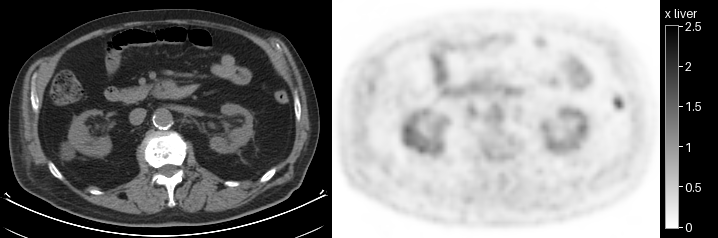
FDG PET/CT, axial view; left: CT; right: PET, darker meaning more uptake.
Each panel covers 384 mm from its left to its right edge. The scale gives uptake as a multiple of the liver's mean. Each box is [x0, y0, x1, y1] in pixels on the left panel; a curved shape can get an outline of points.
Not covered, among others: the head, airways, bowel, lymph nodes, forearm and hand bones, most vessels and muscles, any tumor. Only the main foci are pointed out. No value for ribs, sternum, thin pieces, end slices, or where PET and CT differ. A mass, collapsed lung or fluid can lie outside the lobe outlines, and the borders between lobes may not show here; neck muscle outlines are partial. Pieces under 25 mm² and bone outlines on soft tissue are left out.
Abdominal level.
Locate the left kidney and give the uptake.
At [210, 103, 252, 153]; mean uptake 0.9 times the liver's.
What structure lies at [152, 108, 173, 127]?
Aorta, mean uptake 0.8 times the liver's.
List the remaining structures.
Right ribs: [31, 96, 37, 110] and [49, 163, 61, 178] and [91, 191, 105, 194]
Left psoas: [189, 157, 193, 163]
Vertebra: [146, 135, 184, 167] and outline 179,173 180,180 174,185 172,190 174,204 170,206 168,189 164,183 159,183 157,180 159,177 170,178
Inferior vena cava: [129, 108, 146, 125]; mean uptake 0.7 times the liver's
Left deep back muscles: [176, 178, 240, 210]; mean uptake 0.4 times the liver's
Left ribs: [296, 104, 301, 126] and [261, 169, 274, 182] and [225, 182, 237, 186]
Right psoas: [139, 159, 146, 173]
Pancreas: [122, 86, 148, 103]; mean uptake 0.7 times the liver's
Right deep back muscles: [105, 186, 165, 211]; mean uptake 0.4 times the liver's
Right kidney: [67, 109, 111, 156]; mean uptake 1.2 times the liver's